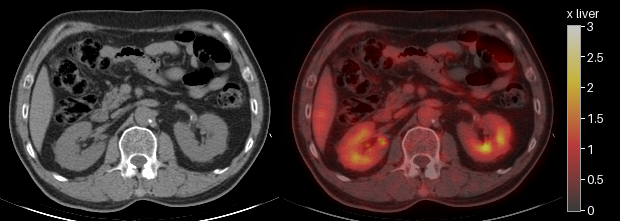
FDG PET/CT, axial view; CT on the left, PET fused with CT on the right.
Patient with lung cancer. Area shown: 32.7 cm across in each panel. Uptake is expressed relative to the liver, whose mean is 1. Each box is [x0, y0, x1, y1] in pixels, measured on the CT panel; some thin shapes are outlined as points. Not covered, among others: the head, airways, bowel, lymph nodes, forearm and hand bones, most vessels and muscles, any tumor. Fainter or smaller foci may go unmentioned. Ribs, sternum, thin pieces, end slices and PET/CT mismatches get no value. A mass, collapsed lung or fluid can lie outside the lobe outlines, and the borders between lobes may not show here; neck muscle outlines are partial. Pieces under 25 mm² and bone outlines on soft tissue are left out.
Abdomen.
Left kidney, [174, 114, 227, 162], mean uptake 1.1 times the liver's. The right kidney is at [55, 122, 104, 171], mean uptake 1.3 times the liver's. The liver is at [29, 67, 54, 150], mean uptake on this slice 0.9 times the whole liver's mean. Pancreas, [102, 87, 128, 109], mean uptake 0.6 times the liver's. The aorta is at [135, 106, 152, 125], mean uptake 0.8 times the liver's. Inferior vena cava at [112, 109, 123, 117]. Left deep back muscles [146, 169, 207, 195]: mean uptake 0.3 times the liver's. Right deep back muscles, [70, 174, 134, 199], mean uptake 0.4 times the liver's. Left psoas, [159, 135, 173, 160], mean uptake 0.3 times the liver's. Right psoas: [106, 139, 117, 161]. The vertebrae (parts of two levels) are at [109, 127, 161, 177] and [142, 169, 150, 177], mean uptake 0.6 times the liver's. Right ribs at [24, 81, 30, 86] and [23, 104, 27, 118] and [27, 144, 33, 157] and [54, 175, 65, 180]. Left ribs: [251, 100, 257, 113] and [245, 139, 252, 151] and [215, 169, 226, 173].
Increased uptake in or close to the left kidney lies at [199, 144, 205, 150]; peak uptake 2.4 times the liver's mean.